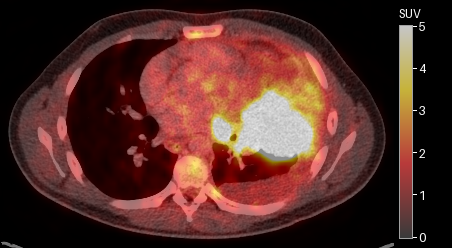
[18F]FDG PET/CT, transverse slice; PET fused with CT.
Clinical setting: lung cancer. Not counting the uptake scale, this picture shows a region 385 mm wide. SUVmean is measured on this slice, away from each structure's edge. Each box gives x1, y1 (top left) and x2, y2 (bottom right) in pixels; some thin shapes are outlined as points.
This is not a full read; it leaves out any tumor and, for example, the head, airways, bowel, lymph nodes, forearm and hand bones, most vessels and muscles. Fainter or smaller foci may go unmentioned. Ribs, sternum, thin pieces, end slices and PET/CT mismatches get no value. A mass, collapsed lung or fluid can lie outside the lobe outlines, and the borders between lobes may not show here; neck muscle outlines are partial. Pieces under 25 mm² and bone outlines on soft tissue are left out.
Thoracic level.
Outlined structures:
- Left lower lobe: x1=212 y1=144 x2=280 y2=186; SUVmean 1.2
- Right lower lobe: x1=73 y1=118 x2=176 y2=199; SUVmean 0.6
- Right middle lobe: x1=67 y1=40 x2=163 y2=145; SUVmean 0.5
- Right upper lobe: x1=160 y1=40 x2=174 y2=48
- Myocardium: x1=207 y1=63 x2=256 y2=103; SUVmean 1.9
- Left atrium: x1=161 y1=98 x2=217 y2=132; SUVmean 1.8
- Right atrium: x1=138 y1=57 x2=168 y2=106; SUVmean 1.4
- Left ventricle: x1=206 y1=81 x2=209 y2=89
- Right ventricle: x1=172 y1=40 x2=237 y2=71; SUVmean 1.6
- Aorta: x1=169 y1=67 x2=203 y2=100 and x1=189 y1=135 x2=211 y2=156; SUVmean 1.7
- Left deep back muscles: x1=195 y1=207 x2=236 y2=228; SUVmean 1.0
- Right deep back muscles: x1=150 y1=204 x2=185 y2=225; SUVmean 1.1
- Left scapula: x1=323 y1=132 x2=355 y2=179
- Right scapula: x1=38 y1=128 x2=63 y2=175
- Sternum: x1=183 y1=25 x2=221 y2=38
- Vertebrae (parts of two levels): x1=174 y1=157 x2=196 y2=186 and x1=195 y1=190 x2=205 y2=202 and x1=174 y1=192 x2=185 y2=202 and x1=175 y1=201 x2=199 y2=220
- Right ribs: x1=66 y1=70 x2=79 y2=94 and x1=58 y1=118 x2=65 y2=139 and x1=67 y1=153 x2=82 y2=182 and outline 171,182 174,184 173,192 158,205 121,206 115,203 153,197
- Left ribs: x1=307 y1=55 x2=326 y2=88 and x1=327 y1=112 x2=336 y2=134 and x1=311 y1=147 x2=326 y2=177 and outline 208,184 228,203 231,201 243,206 280,205 268,213 260,214 223,209 207,194
Increased uptake in the chest, left of the midline, next to the left lower lobe covers x1=210 y1=81 x2=322 y2=164 (peak above SUV 5, the top of the scale).